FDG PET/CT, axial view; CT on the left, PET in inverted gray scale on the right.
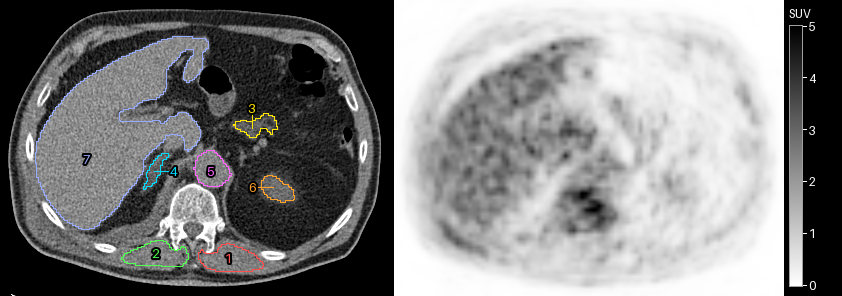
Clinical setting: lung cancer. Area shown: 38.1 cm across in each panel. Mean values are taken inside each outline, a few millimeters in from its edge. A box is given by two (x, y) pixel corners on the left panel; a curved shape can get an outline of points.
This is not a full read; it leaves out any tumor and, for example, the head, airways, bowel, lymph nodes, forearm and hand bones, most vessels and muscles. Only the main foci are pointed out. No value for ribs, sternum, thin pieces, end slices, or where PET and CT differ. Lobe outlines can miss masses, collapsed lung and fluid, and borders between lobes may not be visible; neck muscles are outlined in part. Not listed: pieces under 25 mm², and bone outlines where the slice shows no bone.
Abdomen.
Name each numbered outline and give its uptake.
1: left deep back muscles, SUVmean about 0.8
2: right deep back muscles, SUVmean about 0.9
3: pancreas, SUVmean about 0.9, well below the liver
4: right adrenal gland
5: aorta, SUVmean about 2.1, below the liver
6: left kidney
7: liver, SUVmean about 2.5
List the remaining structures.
Left adrenal gland: (238, 147)-(248, 165)
Stomach: (198, 64)-(236, 115); SUVmean about 0.7, well below the liver
Inferior vena cava: (164, 135)-(183, 149); SUVmean about 2.1, below the liver
Portal and splenic vein: (120, 107)-(171, 120) and (258, 138)-(266, 146)
Vertebra: (167, 184)-(219, 252); SUVmean about 2.5 away from the foci
Right ribs: (38, 83)-(49, 105) and (26, 133)-(32, 159) and (43, 201)-(63, 228) and (157, 220)-(168, 235) and (95, 243)-(114, 251)
Left ribs: (344, 86)-(357, 109) and (360, 140)-(366, 160) and (327, 207)-(351, 236) and (217, 223)-(223, 231) and (263, 252)-(285, 259)
There is a focus of increased uptake in the spine (peak over SUV 5, where the scale ends), at (183, 191)-(196, 199). A focus of increased uptake lies in the spine, at (191, 201)-(208, 212); peak over SUV 5, where the scale ends.